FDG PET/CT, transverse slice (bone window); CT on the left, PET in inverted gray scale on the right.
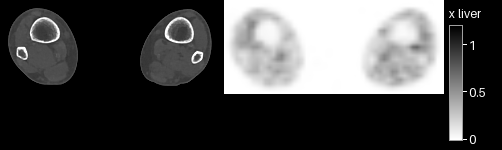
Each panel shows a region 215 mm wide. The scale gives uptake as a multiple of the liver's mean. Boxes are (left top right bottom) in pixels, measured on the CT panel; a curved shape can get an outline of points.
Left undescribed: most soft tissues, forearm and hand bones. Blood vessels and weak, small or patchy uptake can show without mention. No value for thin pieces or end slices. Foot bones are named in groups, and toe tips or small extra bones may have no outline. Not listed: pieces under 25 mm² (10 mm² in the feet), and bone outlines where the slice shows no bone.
The slice passes through the lower legs.
The left fibula is at (191 50 203 63). The right fibula is at (16 46 27 59). The left tibia is at (164 17 195 43), mean uptake 0.1 times the liver's. Right tibia (30 17 60 42): mean uptake 0.1 times the liver's.